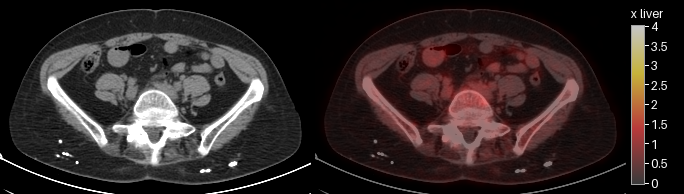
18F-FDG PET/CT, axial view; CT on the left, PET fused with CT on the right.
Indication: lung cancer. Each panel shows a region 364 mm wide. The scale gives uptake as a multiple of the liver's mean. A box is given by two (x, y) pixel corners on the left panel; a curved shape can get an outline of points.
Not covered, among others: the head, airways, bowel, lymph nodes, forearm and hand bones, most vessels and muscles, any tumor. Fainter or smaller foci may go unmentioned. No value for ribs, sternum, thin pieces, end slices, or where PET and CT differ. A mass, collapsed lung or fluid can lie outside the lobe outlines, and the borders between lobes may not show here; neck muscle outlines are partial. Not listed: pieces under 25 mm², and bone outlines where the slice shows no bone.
Level of the iliac crests.
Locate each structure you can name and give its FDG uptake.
Structures:
Left iliac artery: (174, 82)-(180, 89)
Right iliac artery: (128, 77)-(135, 85)
Left iliac vein: (155, 82)-(178, 100)
Right iliac vein: (125, 86)-(136, 99)
Left deep back muscles: (161, 144)-(193, 164); mean uptake 0.5 times the liver's
Right deep back muscles: (109, 138)-(148, 163); mean uptake 0.4 times the liver's
Left gluteus medius: outline (252, 105) (256, 110) (248, 126) (223, 145) (215, 147) (218, 137); mean uptake 0.4 times the liver's
Right gluteus medius: outline (55, 103) (65, 108) (80, 122) (87, 131) (88, 137) (75, 130) (58, 115)
Left psoas: (182, 76)-(207, 104); mean uptake 0.4 times the liver's
Right psoas: (97, 74)-(123, 102); mean uptake 0.5 times the liver's
Left ilium: outline (255, 79) (262, 85) (260, 98) (230, 122) (217, 135) (208, 151) (202, 154) (198, 148) (203, 131) (231, 111); mean uptake 0.6 times the liver's
Right ilium: outline (50, 76) (54, 76) (67, 97) (101, 128) (106, 140) (104, 146) (100, 146) (80, 121) (52, 94) (48, 87); mean uptake 0.6 times the liver's
Sacrum: outline (164, 115) (172, 116) (180, 123) (192, 126) (194, 130) (166, 142) (159, 149) (154, 162) (150, 163) (146, 149) (133, 142) (129, 143) (127, 133) (113, 129) (116, 125) (134, 124) (140, 117); mean uptake 0.5 times the liver's
Vertebra: (134, 90)-(177, 116); mean uptake 0.9 times the liver's